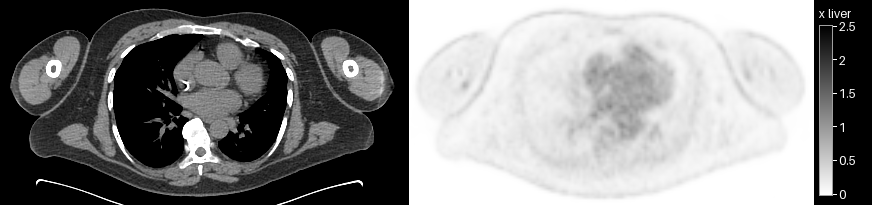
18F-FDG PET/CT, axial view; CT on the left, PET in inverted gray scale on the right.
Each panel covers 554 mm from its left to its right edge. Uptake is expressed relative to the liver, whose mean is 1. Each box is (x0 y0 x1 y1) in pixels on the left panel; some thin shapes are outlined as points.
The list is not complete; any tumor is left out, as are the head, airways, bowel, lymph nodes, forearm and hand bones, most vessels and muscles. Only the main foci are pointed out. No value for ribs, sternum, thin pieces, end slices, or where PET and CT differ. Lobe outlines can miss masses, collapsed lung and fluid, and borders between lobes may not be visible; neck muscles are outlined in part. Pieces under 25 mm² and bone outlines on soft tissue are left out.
Chest.
| Structure | Location | Uptake |
|---|---|---|
| left lower lobe | (217 121 275 160) | mean uptake 0.3 times the liver's |
| right lower lobe | (115 107 187 167) | mean uptake 0.3 times the liver's |
| right middle lobe | (113 36 194 110) | mean uptake 0.2 times the liver's |
| left upper lobe | (239 50 286 134) | mean uptake 0.2 times the liver's |
| right upper lobe | (178 35 201 42) | - |
| myocardium | (232 62 264 97) | mean uptake 0.7 times the liver's |
| left atrium | (190 89 239 117) | mean uptake 0.9 times the liver's |
| right atrium | (174 54 196 87) | mean uptake 0.8 times the liver's |
| right ventricle | (215 43 242 70) | mean uptake 0.8 times the liver's |
| aorta | (195 61 223 86) and (208 120 227 139) | mean uptake 0.9 times the liver's |
| left deep back muscles | (204 164 232 174) | mean uptake 0.3 times the liver's |
| right deep back muscles | (171 164 197 178) | mean uptake 0.3 times the liver's |
| left humerus | (343 60 358 77) | mean uptake 0.3 times the liver's |
| right humerus | (46 60 61 77) | mean uptake 0.2 times the liver's |
| sternum | (191 25 216 34) | - |
| vertebrae (parts of two levels) | (180 123 219 168) and (198 165 202 174) | mean uptake 0.6 times the liver's |
| right ribs | (151 33 161 39) and (122 45 134 56) and (108 68 114 82) and (108 92 112 109) and (113 125 132 161) | - |
| left ribs | (244 39 259 45) and (271 50 283 59) and (286 68 293 79) and (287 90 292 106) and (269 118 286 155) | - |